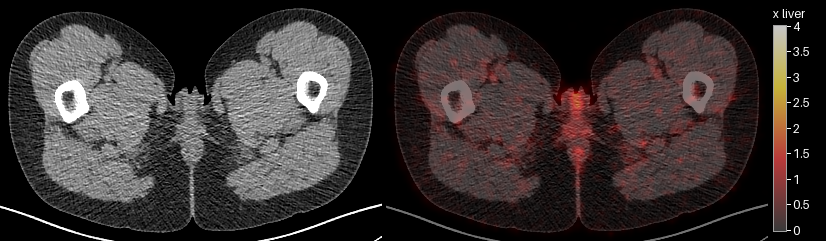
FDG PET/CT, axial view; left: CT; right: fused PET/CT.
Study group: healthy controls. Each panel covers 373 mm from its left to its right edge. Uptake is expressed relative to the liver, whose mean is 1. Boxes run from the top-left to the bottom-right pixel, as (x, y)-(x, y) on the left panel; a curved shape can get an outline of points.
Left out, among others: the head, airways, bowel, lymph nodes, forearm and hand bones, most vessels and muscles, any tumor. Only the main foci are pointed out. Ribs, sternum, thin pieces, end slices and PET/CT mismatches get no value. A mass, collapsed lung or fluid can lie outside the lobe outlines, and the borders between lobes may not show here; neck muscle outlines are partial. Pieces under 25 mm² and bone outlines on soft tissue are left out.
Upper thighs.
On this slice:
Left gluteus maximus: (231, 123)-(335, 196); about 0.2 x liver
Right gluteus maximus: (45, 129)-(149, 199); about 0.2 x liver
Left femur: (297, 70)-(327, 112); about 0.3 x liver
Right femur: (55, 79)-(89, 122); about 0.3 x liver